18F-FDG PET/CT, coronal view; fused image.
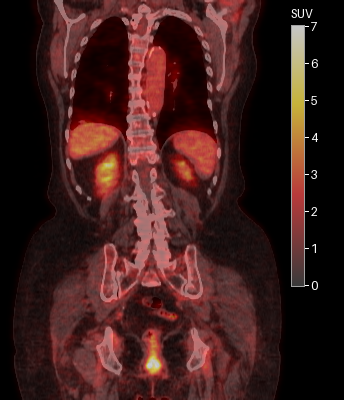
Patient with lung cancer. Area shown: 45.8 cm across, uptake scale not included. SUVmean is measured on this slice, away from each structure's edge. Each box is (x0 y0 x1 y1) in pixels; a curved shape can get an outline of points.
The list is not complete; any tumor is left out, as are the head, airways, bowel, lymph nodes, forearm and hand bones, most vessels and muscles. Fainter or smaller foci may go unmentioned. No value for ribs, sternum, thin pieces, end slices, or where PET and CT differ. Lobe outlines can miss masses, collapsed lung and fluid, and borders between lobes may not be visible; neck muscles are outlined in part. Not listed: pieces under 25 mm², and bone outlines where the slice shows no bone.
The plane lies in the back part of the trunk.
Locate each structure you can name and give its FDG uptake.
Structures:
- Left kidney: (175 161 191 181)
- Right kidney: (95 154 118 194); SUVmean about 4.2, above the liver
- Liver: (68 123 119 159); SUVmean about 3.1
- Left lower lobe: (153 33 214 146); SUVmean about 0.7, well below the liver
- Right lower lobe: (70 40 128 134); SUVmean about 0.7, well below the liver
- Left upper lobe: (157 18 201 59); SUVmean about 0.6, well below the liver
- Right upper lobe: (86 18 127 48); SUVmean about 0.7, well below the liver
- Spleen: (173 130 215 180); SUVmean about 2.6, below the liver
- Aorta: (145 46 165 115); SUVmean about 2.5, below the liver
- Left deep back muscles: (148 0 164 10) and (177 239 182 241); SUVmean about 1.4
- Right deep back muscles: (120 0 137 11) and (119 237 131 245); SUVmean about 1.2
- Left gluteus maximus: (218 267 254 360) and (225 367 242 399); SUVmean about 0.8
- Right gluteus maximus: (51 272 81 348); SUVmean about 0.8
- Left gluteus medius: (197 251 212 294); SUVmean about 0.9
- Right gluteus medius: (86 247 103 303); SUVmean about 1.0
- Left ilium: (184 244 201 297); SUVmean about 1.4
- Left hip bone: (186 328 207 371); SUVmean about 1.2
- Right ilium: (100 244 116 301); SUVmean about 1.5
- Right hip bone: (97 326 121 374); SUVmean about 1.2
- Sacrum: (115 258 143 297) and (158 260 185 294) and (141 272 160 285); SUVmean about 1.4
- Left clavicle: (205 0 215 3)
- Left scapula: outline 208,4 211,4 215,12 226,9 224,71 219,88 217,86 221,80 224,46 218,26 207,17; SUVmean about 1.2
- Right scapula: outline 54,0 62,0 61,3 67,18 75,19 83,14 80,20 70,26 67,35 64,56 66,76 64,76 64,46 67,25; SUVmean about 0.9
- Vertebrae (parts of 17 levels): (137 5 149 13) and (121 9 125 11) and (146 9 165 22) and (131 14 141 20) and (130 21 136 29) and (144 21 152 36) and (130 35 148 52) and (128 51 145 64) and (128 63 142 76) and (128 77 140 90) and (129 91 143 103) and (127 104 146 117) and (127 118 152 132) and (127 133 155 150) and (128 151 155 166) and (150 168 155 180) and (132 170 138 183) and (151 184 164 213) and outline 135,186 138,186 147,202 146,210 144,211 145,215 143,215 141,207 136,203 136,199 130,199 129,201 124,199 125,196 133,194 and outline 159,202 161,202 166,211 171,209 174,215 172,217 167,215 163,218 158,234 152,220 149,225 149,231 144,236 133,205 138,205 142,217 146,218 148,214 154,214 155,216 158,213 and outline 135,219 137,219 144,237 150,232 152,235 153,233 158,235 164,223 168,238 162,240 159,252 156,252 152,236 147,242 145,252 142,252 141,237 137,234 137,228 134,224 and (133 242 148 260) and (153 242 168 260); SUVmean about 1.7
- Right ribs: (122 18 129 24) and (90 19 99 31) and (128 32 130 38) and (80 37 86 46) and (75 53 78 62) and (71 70 75 80) and (70 88 73 99) and (68 107 70 118) and (65 130 67 141) and (66 160 69 169) and (76 186 80 194) and (87 196 89 199)
- Left ribs: (166 9 190 20) and (153 21 158 29) and (195 28 201 36) and (150 35 152 41) and (202 42 208 50) and (205 54 210 62) and (207 67 211 76) and (207 82 211 92) and (207 100 211 110) and (213 121 216 132) and (217 149 220 157) and (213 177 216 183) and (207 189 210 194)
Increased uptake in or close to the right kidney lies at (101 163 113 169) and (102 177 110 180); brightest of these: peak SUV 6.3 in this picture.
Further areas of uptake in the abdomen or pelvis: (146 356 159 371); peak over SUV 7, where the scale ends.